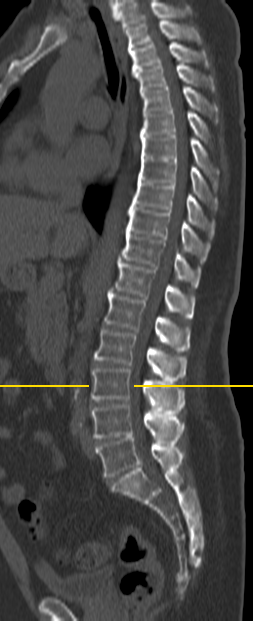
Sagittal CT along the spine; the yellow line, broken over the vertebra, marks the level of the next picture.
The line runs through the body of L3.
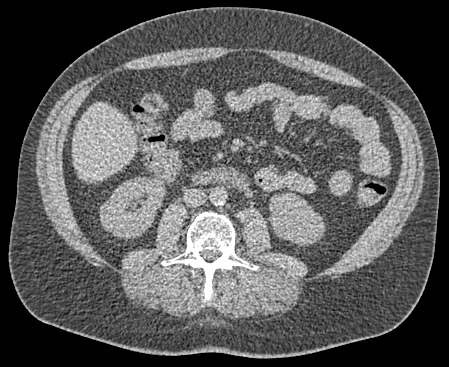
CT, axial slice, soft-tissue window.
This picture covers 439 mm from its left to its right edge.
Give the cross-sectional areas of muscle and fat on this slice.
Skeletal muscle: 218 cm², mean density 24 HU
Visceral fat: 286 cm²
Subcutaneous fat: 409 cm²